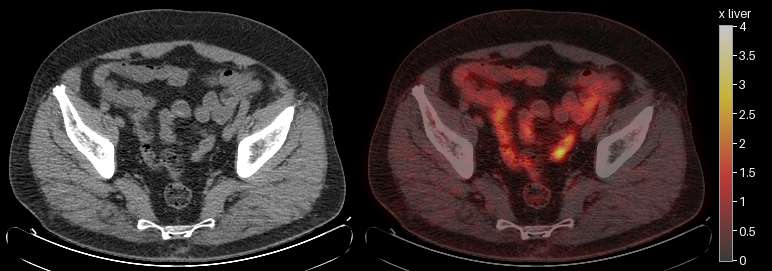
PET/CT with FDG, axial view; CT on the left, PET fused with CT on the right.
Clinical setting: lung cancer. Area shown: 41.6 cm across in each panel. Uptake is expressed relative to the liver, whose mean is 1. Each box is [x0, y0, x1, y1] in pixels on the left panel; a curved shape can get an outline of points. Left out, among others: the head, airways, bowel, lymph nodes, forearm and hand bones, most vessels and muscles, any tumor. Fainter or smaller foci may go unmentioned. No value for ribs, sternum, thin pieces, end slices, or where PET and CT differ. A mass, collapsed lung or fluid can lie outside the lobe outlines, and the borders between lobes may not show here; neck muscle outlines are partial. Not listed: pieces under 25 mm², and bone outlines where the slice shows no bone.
Pelvis.
The left external iliac artery is at [233, 101, 248, 127]. Right external iliac artery at [100, 103, 109, 111]. Left external iliac vein at [222, 124, 235, 140]. Right external iliac vein at [115, 117, 124, 128]. The left gluteus maximus is at [210, 184, 315, 242], mean uptake 0.2 times the liver's. Right gluteus maximus [41, 180, 136, 239]: mean uptake 0.3 times the liver's. Left gluteus medius, [260, 119, 323, 184], mean uptake 0.3 times the liver's. Right gluteus medius [31, 111, 80, 180]: mean uptake 0.3 times the liver's. Left gluteus minimus, outline 301,111 310,114 312,119 302,131 297,145 278,164 266,170 266,163 287,140 294,117, mean uptake 0.2 times the liver's. Right gluteus minimus outline 51,101 57,106 65,134 90,162 94,172 82,167 54,140 46,114: mean uptake 0.3 times the liver's. Left iliopsoas [238, 94, 291, 138]: mean uptake 0.3 times the liver's. The right iliopsoas is at [72, 97, 116, 141], mean uptake 0.3 times the liver's. Left ilium, [237, 106, 293, 177], mean uptake 0.2 times the liver's. Right ilium, outline 61,85 81,122 112,145 113,171 109,177 103,176 97,170 67,134 60,104 53,93 53,89, mean uptake 0.4 times the liver's. Sacrum at outline 208,219 213,220 211,227 199,226 187,237 183,233 169,233 167,238 163,238 161,230 155,226 142,229 138,227 140,220 166,227 192,226.
There is increased uptake outside the named organs at [195, 148, 206, 158] and [207, 136, 211, 145] (highest among them: peak uptake 3.4 times the liver's mean).